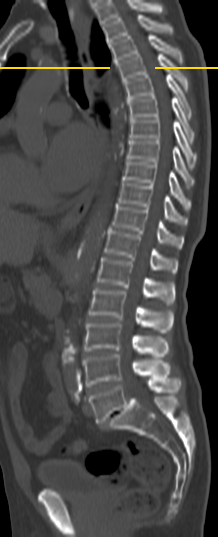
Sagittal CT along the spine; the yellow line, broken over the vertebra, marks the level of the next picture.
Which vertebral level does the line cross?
The slice is at T4.
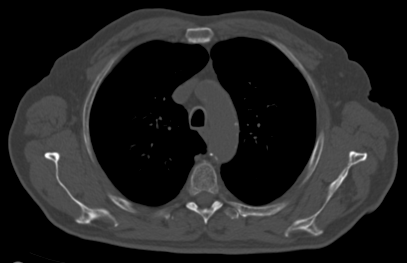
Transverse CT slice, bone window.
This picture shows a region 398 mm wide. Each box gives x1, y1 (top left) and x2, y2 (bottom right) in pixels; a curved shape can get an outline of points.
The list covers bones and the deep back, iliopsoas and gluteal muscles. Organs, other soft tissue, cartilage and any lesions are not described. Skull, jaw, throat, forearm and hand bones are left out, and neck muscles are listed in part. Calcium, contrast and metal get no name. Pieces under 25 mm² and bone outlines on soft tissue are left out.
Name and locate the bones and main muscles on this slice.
Anatomy:
- T4 vertebra: x1=190 y1=162 x2=218 y2=194 and x1=186 y1=203 x2=221 y2=222
- Part of T5: x1=226 y1=208 x2=238 y2=218 and x1=211 y1=202 x2=219 y2=207
- Left 3rd rib: outline 268,40 276,40 288,45 290,53 312,80 318,97 308,84 307,77 302,71
- Left 4th rib: x1=302 y1=132 x2=322 y2=184
- Left 5th rib: x1=229 y1=202 x2=284 y2=215
- Right 3rd rib: outline 113,58 115,59 101,78 88,109 88,145 93,161 83,136 83,108 94,82
- Right 4th rib: x1=109 y1=195 x2=136 y2=211
- Right 5th rib: x1=162 y1=212 x2=169 y2=218
- Sternum: x1=185 y1=27 x2=212 y2=42
- Left scapula: outline 350,151 366,153 366,160 348,169 316,216 315,223 321,232 316,235 294,229 285,234 293,221 313,214 322,206 328,186 345,166
- Right scapula: outline 46,152 59,154 58,176 69,192 87,206 106,209 116,224 107,216 94,218 88,223 76,220 80,208 58,182 55,165 44,156
- Left deep back muscles: x1=211 y1=212 x2=239 y2=233
- Right deep back muscles: x1=170 y1=212 x2=201 y2=233